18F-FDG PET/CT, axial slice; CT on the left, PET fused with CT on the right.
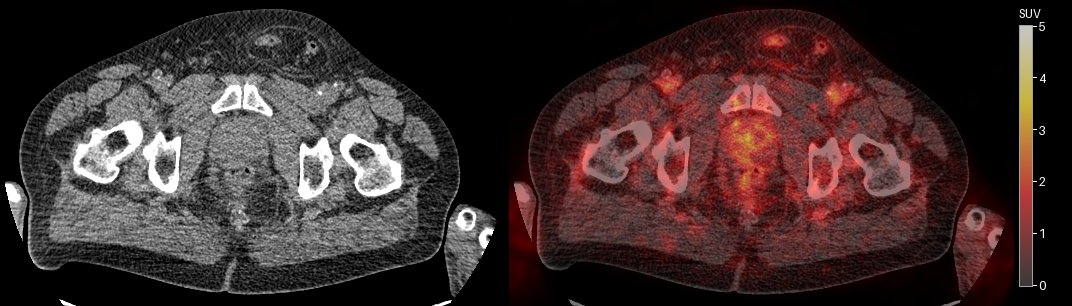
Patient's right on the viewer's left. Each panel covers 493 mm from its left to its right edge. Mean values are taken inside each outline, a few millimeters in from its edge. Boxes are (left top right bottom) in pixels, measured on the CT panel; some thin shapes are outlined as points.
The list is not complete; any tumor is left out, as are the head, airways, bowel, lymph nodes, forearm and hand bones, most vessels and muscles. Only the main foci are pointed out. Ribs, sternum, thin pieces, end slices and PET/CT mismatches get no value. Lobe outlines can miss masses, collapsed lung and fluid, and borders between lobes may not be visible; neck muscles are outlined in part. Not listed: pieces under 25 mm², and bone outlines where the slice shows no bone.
Pelvic level.
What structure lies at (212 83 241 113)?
Right pubic bone, SUVmean 1.7.
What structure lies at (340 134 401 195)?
Left femur, SUVmean 0.6.
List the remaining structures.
Right gluteus maximus: (57 187 220 261); SUVmean 0.6
Right ischium: (144 137 180 193); SUVmean 1.1
Left pubic bone: (242 81 271 114); SUVmean 1.7
Left iliopsoas: (341 99 376 135); SUVmean 0.6
Left ischium: (299 143 332 197); SUVmean 1.3
Right iliopsoas: (107 85 148 114); SUVmean 0.7
Right femur: (73 120 141 182); SUVmean 0.6
Left gluteus maximus: (254 199 413 265); SUVmean 0.6